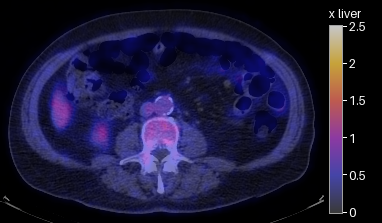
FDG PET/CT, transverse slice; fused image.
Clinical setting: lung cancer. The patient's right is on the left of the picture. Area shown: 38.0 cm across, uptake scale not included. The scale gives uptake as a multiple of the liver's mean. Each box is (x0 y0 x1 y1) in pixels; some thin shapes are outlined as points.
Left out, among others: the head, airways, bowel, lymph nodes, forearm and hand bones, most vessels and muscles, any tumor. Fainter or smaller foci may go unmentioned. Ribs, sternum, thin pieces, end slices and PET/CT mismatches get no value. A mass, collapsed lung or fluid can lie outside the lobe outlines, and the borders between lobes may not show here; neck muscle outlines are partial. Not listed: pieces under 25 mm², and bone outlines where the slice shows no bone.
The slice passes through the abdomen.
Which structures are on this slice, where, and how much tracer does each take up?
[{"structure": "right kidney", "location": "(91 131 106 144)"}, {"structure": "liver", "location": "(52 92 67 127)", "uptake": "here 0.9 times the whole liver's mean"}, {"structure": "aorta", "location": "(153 95 172 114)", "uptake": "mean uptake 0.7 times the liver's"}, {"structure": "inferior vena cava", "location": "(140 101 153 116)"}, {"structure": "left deep back muscles", "location": "(166 165 215 198)", "uptake": "mean uptake 0.2 times the liver's"}, {"structure": "right deep back muscles", "location": "(104 167 154 198)", "uptake": "mean uptake 0.2 times the liver's"}, {"structure": "left psoas", "location": "(181 124 204 155)", "uptake": "mean uptake 0.3 times the liver's"}, {"structure": "right psoas", "location": "(116 125 137 155)", "uptake": "mean uptake 0.3 times the liver's"}, {"structure": "vertebrae (parts of two levels)", "location": "(120 118 191 174) and (148 163 155 171) and (163 163 170 171) and (157 176 162 192)", "uptake": "mean uptake 0.8 times the liver's"}]